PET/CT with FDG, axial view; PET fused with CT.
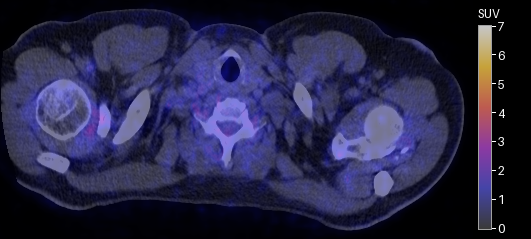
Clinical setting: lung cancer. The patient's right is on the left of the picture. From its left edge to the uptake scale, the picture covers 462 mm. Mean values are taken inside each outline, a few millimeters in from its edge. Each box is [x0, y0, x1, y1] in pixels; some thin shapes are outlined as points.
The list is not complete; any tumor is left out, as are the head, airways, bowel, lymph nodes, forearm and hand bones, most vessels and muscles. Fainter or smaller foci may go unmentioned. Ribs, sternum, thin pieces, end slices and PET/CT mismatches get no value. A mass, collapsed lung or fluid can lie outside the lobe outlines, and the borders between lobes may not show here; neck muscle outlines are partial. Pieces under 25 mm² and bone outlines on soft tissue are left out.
Lower neck.
Outlined structures:
Left lobe of the thyroid: [246, 71, 257, 91]
Right lobe of the thyroid: [200, 72, 212, 88]
Left paraspinal muscles (part): [234, 140, 267, 173]; mean SUV 1.1
Right paraspinal muscles (part): [184, 134, 217, 167]; mean SUV 1.1
Left clavicle: [293, 82, 312, 117]; mean SUV 0.7
Right clavicle: [111, 89, 150, 144]; mean SUV 0.6
Left humerus: [363, 105, 403, 148]; mean SUV 0.6
Right humerus: [36, 79, 90, 141]; mean SUV 0.8
Left scapula: [332, 133, 396, 160] and [374, 171, 393, 195]; mean SUV 0.9
Right scapula: [38, 152, 68, 172] and [96, 105, 110, 140]; mean SUV 1.0
Cervical vertebrae (parts of two levels): [217, 98, 243, 110] and outline 215,108 224,117 239,117 247,111 249,122 265,122 253,134 240,137 233,143 228,165 221,161 224,148 220,138 206,131 194,116 197,112 210,118; mean SUV 1.5